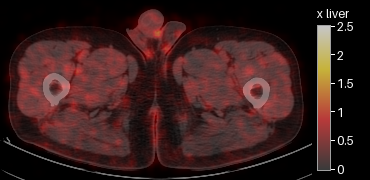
[18F]FDG PET/CT, transverse slice; PET fused with CT.
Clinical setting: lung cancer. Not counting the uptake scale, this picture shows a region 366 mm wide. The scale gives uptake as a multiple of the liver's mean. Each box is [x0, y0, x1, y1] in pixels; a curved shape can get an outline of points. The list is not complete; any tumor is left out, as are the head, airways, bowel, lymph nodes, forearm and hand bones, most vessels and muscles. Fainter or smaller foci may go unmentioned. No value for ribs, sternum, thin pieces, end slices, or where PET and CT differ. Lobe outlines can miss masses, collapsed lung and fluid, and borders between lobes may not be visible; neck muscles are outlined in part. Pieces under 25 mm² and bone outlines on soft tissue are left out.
Upper thighs.
Structures:
- Left gluteus maximus: [187, 113, 267, 152]; about 0.2 x liver
- Right gluteus maximus: [47, 111, 126, 153]; about 0.3 x liver
- Left femur: [243, 77, 269, 108]; about 0.4 x liver
- Right femur: [43, 73, 69, 104]; about 0.3 x liver